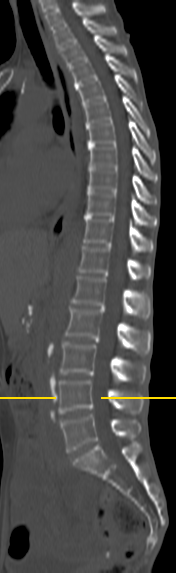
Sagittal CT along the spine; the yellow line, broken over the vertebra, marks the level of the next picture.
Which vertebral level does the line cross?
The line crosses the L4 vertebral body.
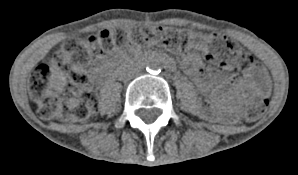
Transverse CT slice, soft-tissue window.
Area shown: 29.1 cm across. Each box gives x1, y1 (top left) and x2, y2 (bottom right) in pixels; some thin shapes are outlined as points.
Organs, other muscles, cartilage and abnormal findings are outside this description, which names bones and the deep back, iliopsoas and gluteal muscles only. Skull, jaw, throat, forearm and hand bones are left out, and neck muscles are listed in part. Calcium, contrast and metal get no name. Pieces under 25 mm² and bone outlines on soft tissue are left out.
L4 vertebra: x1=117 y1=74 x2=178 y2=159. The left deep back muscles are at x1=157 y1=126 x2=215 y2=161. The right deep back muscles are at x1=83 y1=129 x2=144 y2=161. Left psoas: x1=176 y1=79 x2=198 y2=112. Right psoas: x1=99 y1=80 x2=121 y2=113.